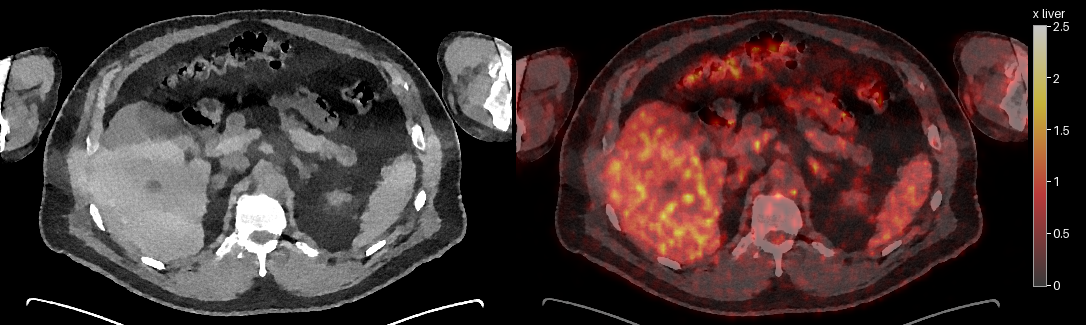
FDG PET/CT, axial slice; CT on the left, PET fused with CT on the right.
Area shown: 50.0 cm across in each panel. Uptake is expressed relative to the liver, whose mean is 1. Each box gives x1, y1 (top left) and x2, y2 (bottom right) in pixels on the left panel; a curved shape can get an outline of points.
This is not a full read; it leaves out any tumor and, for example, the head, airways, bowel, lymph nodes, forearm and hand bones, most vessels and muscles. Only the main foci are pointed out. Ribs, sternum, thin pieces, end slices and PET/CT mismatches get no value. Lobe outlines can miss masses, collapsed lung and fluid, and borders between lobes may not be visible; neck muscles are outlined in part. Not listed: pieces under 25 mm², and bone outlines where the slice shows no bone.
Abdomen.
| Structure | Location | Uptake |
|---|---|---|
| left adrenal | x1=292 y1=155 x2=314 y2=178 | - |
| right adrenal | x1=212 y1=170 x2=229 y2=189 | - |
| gallbladder | x1=136 y1=102 x2=182 y2=137 | about 0.6 x liver |
| left kidney | x1=325 y1=190 x2=352 y2=204 | - |
| liver | x1=92 y1=102 x2=209 y2=261 | here 1.0 times the whole liver's mean |
| pancreas | outline 282,115 294,116 312,135 321,135 335,144 352,148 357,161 342,164 335,157 304,151 282,127 and x1=221 y1=112 x2=244 y2=138 | about 0.5 x liver |
| spleen | x1=353 y1=156 x2=415 y2=247 | about 0.8 x liver |
| aorta | x1=256 y1=167 x2=283 y2=194 | about 0.4 x liver |
| IVC | x1=221 y1=155 x2=248 y2=170 | about 0.4 x liver |
| portal or splenic vein | x1=207 y1=128 x2=260 y2=155 | about 0.7 x liver |
| left paraspinal muscles | x1=269 y1=251 x2=353 y2=292 | about 0.2 x liver |
| right paraspinal muscles | x1=174 y1=254 x2=256 y2=296 | about 0.2 x liver |
| left humerus | x1=484 y1=61 x2=511 y2=129 | about 0.2 x liver |
| right humerus | x1=0 y1=110 x2=8 y2=149 | - |
| vertebra | x1=235 y1=196 x2=285 y2=276 | about 0.4 x liver |
| right ribs | x1=87 y1=137 x2=96 y2=148 and x1=91 y1=203 x2=103 y2=229 and x1=215 y1=235 x2=236 y2=255 and x1=141 y1=257 x2=162 y2=269 | - |
| left ribs | x1=412 y1=125 x2=424 y2=148 and x1=415 y1=191 x2=425 y2=208 and x1=366 y1=240 x2=385 y2=255 and x1=297 y1=242 x2=318 y2=256 | - |